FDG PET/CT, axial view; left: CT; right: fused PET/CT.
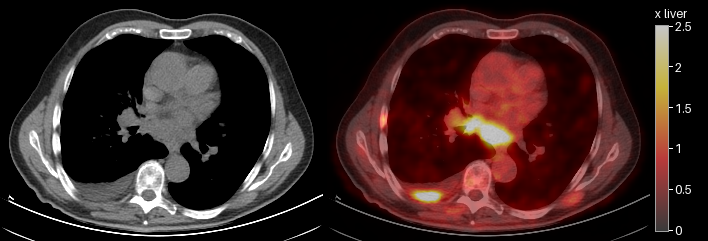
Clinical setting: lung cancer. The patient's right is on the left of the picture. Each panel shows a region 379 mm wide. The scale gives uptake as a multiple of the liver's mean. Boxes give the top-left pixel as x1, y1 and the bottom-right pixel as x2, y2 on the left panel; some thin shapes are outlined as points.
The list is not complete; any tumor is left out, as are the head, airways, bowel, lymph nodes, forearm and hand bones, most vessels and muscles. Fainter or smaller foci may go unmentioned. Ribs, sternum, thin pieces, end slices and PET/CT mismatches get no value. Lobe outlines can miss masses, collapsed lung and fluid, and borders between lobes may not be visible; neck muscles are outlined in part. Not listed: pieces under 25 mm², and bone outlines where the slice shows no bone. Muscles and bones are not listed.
The slice passes through the chest.
The left lower lobe is at x1=169 y1=144 x2=256 y2=208, mean uptake 0.4 times the liver's. The right lower lobe is at x1=60 y1=97 x2=162 y2=182, mean uptake 0.4 times the liver's. Right middle lobe x1=67 y1=47 x2=148 y2=114: mean uptake 0.3 times the liver's. Left upper lobe x1=186 y1=35 x2=269 y2=157: mean uptake 0.3 times the liver's. The right upper lobe is at x1=100 y1=35 x2=169 y2=65, mean uptake 0.2 times the liver's. Left atrium at x1=175 y1=112 x2=187 y2=123. Aorta, x1=152 y1=53 x2=185 y2=91 and x1=165 y1=154 x2=189 y2=183, mean uptake 0.8 times the liver's. The pulmonary artery is at x1=185 y1=64 x2=213 y2=95, mean uptake 0.8 times the liver's.
A focus of increased uptake lies in the chest, right of the midline, at x1=85 y1=190 x2=115 y2=202; peak above 2.5 times the liver's mean, the top of the scale. An area of increased uptake lies in the chest, near the midline, next to the right lower lobe, covering x1=127 y1=114 x2=186 y2=147; peak above 2.5 times the liver's mean, the top of the scale.